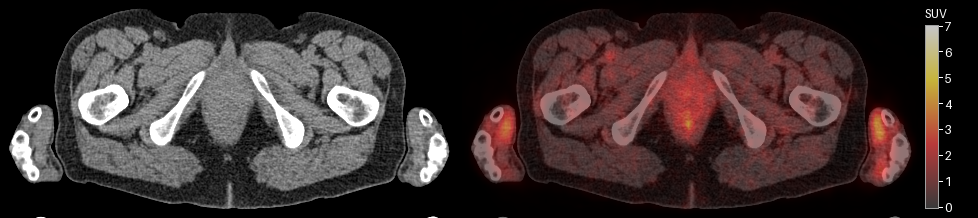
[18F]FDG PET/CT, axial view; left: CT; right: fused PET/CT.
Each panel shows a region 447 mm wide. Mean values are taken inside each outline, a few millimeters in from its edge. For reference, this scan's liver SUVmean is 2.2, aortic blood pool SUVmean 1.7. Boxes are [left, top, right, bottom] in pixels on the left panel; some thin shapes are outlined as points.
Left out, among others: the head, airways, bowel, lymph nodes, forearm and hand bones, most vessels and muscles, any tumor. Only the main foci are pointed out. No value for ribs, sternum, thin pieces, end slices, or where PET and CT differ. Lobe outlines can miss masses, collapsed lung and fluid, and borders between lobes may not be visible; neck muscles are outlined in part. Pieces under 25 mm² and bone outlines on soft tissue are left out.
Pelvic level.
The left gluteus maximus is at [255, 131, 374, 187], SUVmean 0.6. Right gluteus maximus, [77, 129, 199, 182], SUVmean 0.5. Left iliopsoas: [324, 68, 340, 85]. The right iliopsoas is at [117, 66, 131, 85]. Left inferior pubic (ischiopubic) ramus and ischium, outline 251,71 259,72 274,101 302,123 303,135 296,147 289,147 284,142 277,117 255,87 249,76, SUVmean 0.8. Right inferior pubic (ischiopubic) ramus and ischium, outline 201,71 202,81 183,106 170,141 157,144 150,136 150,125 178,104 187,83, SUVmean 0.8. Left femur, [327, 86, 378, 125], SUVmean 0.7. Right femur, [78, 84, 128, 124], SUVmean 0.7.